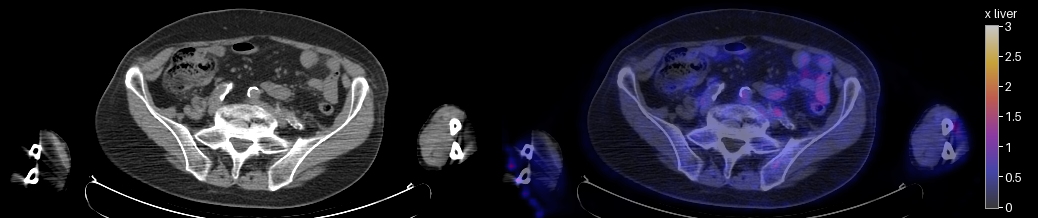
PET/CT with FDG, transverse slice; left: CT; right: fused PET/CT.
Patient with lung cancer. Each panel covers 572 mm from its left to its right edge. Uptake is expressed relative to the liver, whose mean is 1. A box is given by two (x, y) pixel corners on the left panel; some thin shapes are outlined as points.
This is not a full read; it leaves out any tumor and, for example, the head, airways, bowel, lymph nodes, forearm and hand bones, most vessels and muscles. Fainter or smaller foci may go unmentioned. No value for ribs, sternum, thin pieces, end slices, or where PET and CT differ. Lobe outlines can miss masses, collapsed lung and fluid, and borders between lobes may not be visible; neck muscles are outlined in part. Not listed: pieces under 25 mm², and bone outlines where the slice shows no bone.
Pelvic level.
Left iliac artery: (280, 109)-(300, 125). Left common iliac artery: (247, 87)-(259, 97). Right iliac artery: (210, 83)-(231, 100). Left iliac vein at outline (250, 98) (257, 98) (282, 114) (286, 124) (283, 127) (280, 126) (263, 107) (249, 102). Right iliac vein: (209, 100)-(220, 114). Left deep back muscles, (241, 163)-(265, 189), mean uptake 0.4 times the liver's. Right deep back muscles, (209, 156)-(231, 185), mean uptake 0.3 times the liver's. The left gluteus maximus is at (297, 169)-(323, 183). Right gluteus maximus at (167, 158)-(178, 166). Left gluteus medius outline (368, 97) (372, 104) (372, 116) (365, 138) (336, 158) (302, 170) (302, 164) (314, 151) (353, 122): mean uptake 0.3 times the liver's. Right gluteus medius, outline (128, 92) (171, 135) (181, 151) (181, 159) (152, 139) (137, 123) (128, 106), mean uptake 0.2 times the liver's. Left iliacus at outline (348, 93) (350, 106) (345, 119) (333, 129) (312, 136) (318, 129) (332, 122) (341, 110). Left psoas at (302, 115)-(313, 117). The right psoas is at (184, 98)-(205, 118), mean uptake 0.2 times the liver's. The right iliacus is at (154, 106)-(181, 119). The left ilium is at outline (359, 77) (365, 80) (367, 90) (356, 114) (301, 160) (288, 183) (274, 190) (270, 189) (270, 168) (298, 140) (325, 136) (346, 120) (352, 103) (352, 84), mean uptake 0.5 times the liver's. Right ilium outline (133, 67) (137, 67) (141, 73) (145, 95) (153, 108) (160, 115) (183, 126) (196, 147) (207, 158) (209, 165) (204, 179) (198, 179) (186, 169) (185, 156) (175, 136) (127, 86) (126, 76): mean uptake 0.4 times the liver's. The sacrum is at (195, 118)-(289, 170), mean uptake 0.5 times the liver's. Vertebra: (226, 106)-(264, 119).